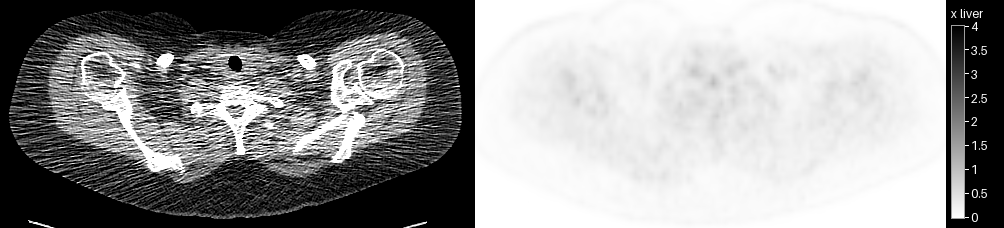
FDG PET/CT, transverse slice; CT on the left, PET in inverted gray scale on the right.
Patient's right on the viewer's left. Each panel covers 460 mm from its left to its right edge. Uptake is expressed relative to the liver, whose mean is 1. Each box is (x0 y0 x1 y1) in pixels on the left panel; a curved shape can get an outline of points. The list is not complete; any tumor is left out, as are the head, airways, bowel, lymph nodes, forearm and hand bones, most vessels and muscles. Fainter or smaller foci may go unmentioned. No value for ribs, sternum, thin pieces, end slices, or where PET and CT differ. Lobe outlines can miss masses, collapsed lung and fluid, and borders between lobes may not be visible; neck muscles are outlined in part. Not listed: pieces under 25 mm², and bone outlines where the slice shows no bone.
Lower neck and top of the chest.
The left thyroid lobe is at (235 51 251 73). Right thyroid lobe: (218 53 230 69). Left deep back muscles, (246 123 269 153), mean uptake 0.3 times the liver's. Right deep back muscles, (204 120 231 153), mean uptake 0.3 times the liver's. Left clavicle: (298 54 315 70). Right clavicle at (156 53 173 67). Left humerus, (357 49 403 98), mean uptake 0.4 times the liver's. The right humerus is at (81 52 124 102), mean uptake 0.4 times the liver's. The left scapula is at (331 59 374 162) and (300 136 310 146), mean uptake 0.3 times the liver's. The right scapula is at outline 121,87 133,96 133,125 138,134 157,153 177,155 179,163 176,166 157,171 151,169 117,115 102,107 101,102 and (129 62 139 69), mean uptake 0.4 times the liver's. Vertebrae (parts of three levels) (221 86 246 96) and outline 245,95 267,109 244,126 243,151 238,154 234,132 225,118 222,115 200,116 198,111 203,104 219,104 223,97 230,101 and (265 121 271 127): mean uptake 0.5 times the liver's. The right rib is at (190 103 202 112). The left rib is at (263 96 283 107).